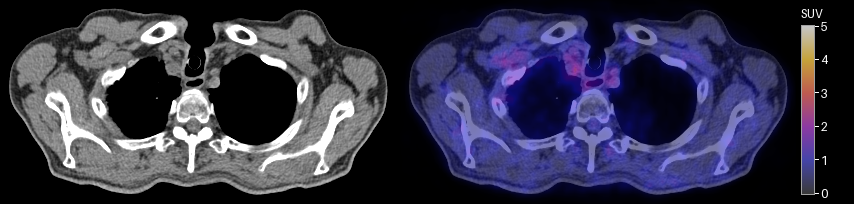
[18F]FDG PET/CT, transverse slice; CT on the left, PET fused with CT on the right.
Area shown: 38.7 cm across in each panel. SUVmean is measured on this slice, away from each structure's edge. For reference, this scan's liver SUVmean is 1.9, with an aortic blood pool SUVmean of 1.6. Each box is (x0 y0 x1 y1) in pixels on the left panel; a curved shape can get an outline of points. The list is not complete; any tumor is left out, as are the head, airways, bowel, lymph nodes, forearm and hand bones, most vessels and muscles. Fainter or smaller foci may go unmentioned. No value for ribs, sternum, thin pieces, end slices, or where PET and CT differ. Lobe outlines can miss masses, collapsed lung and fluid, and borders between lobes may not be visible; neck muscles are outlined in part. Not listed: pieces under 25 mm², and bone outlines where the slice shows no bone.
Level of the thoracic inlet.
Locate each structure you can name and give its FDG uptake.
[{"structure": "left upper lobe", "location": "(218 105 257 142)"}, {"structure": "right upper lobe", "location": "(109 59 179 138)", "uptake": "SUVmean 0.5, well below the liver"}, {"structure": "left thyroid lobe", "location": "(206 45 215 57)"}, {"structure": "right thyroid lobe", "location": "(180 43 189 52)"}, {"structure": "left deep back muscles", "location": "(197 145 223 167)", "uptake": "SUVmean 1.0"}, {"structure": "right deep back muscles", "location": "(157 143 187 165)", "uptake": "SUVmean 0.9"}, {"structure": "left clavicle", "location": "(226 25 257 44)", "uptake": "SUVmean 0.4"}, {"structure": "right clavicle", "location": "(140 21 179 43)", "uptake": "SUVmean 0.6"}, {"structure": "left scapula", "location": "outline 343,99 351,102 354,111 335,126 324,154 326,171 315,173 320,161 315,151 297,158 273,160 262,169 272,155 290,154 291,149 297,152 298,146 300,151 315,142 326,127 332,109", "uptake": "SUVmean 0.7"}, {"structure": "right scapula", "location": "outline 56,90 67,99 72,119 96,137 96,140 77,137 71,142 73,167 64,164 66,150 61,117 45,102 47,94", "uptake": "SUVmean 0.6"}, {"structure": "vertebrae (parts of three levels)", "location": "(184 89 199 93) and (177 97 210 122) and outline 175,128 178,131 183,129 189,137 191,135 196,137 201,129 206,131 210,129 210,136 201,139 194,146 191,171 188,170 189,145 185,139 175,136 and (157 137 173 150) and (209 139 225 151)", "uptake": "SUVmean 0.7"}, {"structure": "right ribs", "location": "(127 58 136 67) and (101 68 125 85) and (92 99 105 118) and (171 100 175 113) and (117 133 161 148)"}, {"structure": "left ribs", "location": "(261 55 285 68) and (297 80 307 102) and (210 101 215 113) and outline 297,122 299,122 299,125 296,131 284,144 270,150 263,150 268,148 268,143 273,142 286,129 and (225 138 253 151)"}]